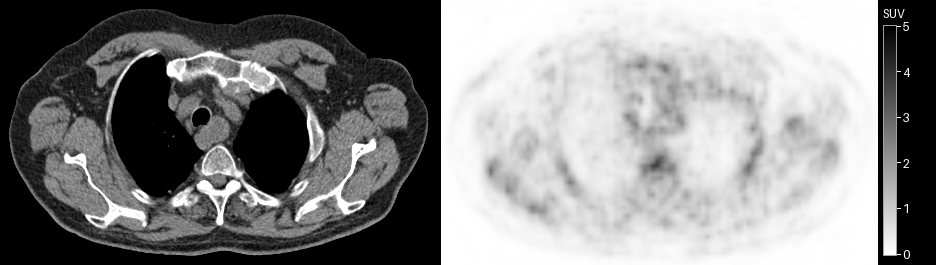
[18F]FDG PET/CT, transverse slice; CT on the left, PET in inverted gray scale on the right.
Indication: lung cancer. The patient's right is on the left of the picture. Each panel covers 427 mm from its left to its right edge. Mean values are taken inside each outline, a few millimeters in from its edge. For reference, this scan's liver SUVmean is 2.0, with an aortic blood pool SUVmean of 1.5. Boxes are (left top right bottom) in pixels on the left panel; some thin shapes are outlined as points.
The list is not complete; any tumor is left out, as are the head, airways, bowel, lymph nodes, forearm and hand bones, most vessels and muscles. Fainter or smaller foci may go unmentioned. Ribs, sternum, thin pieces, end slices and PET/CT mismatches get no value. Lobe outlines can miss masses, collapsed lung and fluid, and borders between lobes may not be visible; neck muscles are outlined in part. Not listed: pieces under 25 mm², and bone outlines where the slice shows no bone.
Thoracic level.
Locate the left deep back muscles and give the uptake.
At (226 198 259 223); SUVmean about 1.0.
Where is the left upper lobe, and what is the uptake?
At (234 92 307 191); SUVmean about 0.4, well below the liver.
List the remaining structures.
Sternum: (184 51 245 85)
Right upper lobe: (112 56 202 195); SUVmean about 0.5, well below the liver
Left scapula: outline 371,140 375,147 356,160 340,194 346,201 363,201 363,204 344,214 331,196 321,199 315,209 296,221 300,207 317,195 327,194 345,178 351,166 352,146; SUVmean about 1.0
Vertebrae (parts of two levels): (201 145 236 175) and (200 181 211 186) and (226 181 239 186) and outline 198,184 215,190 239,185 223,204 222,223 217,223 217,205 208,194 198,189 and (240 193 256 204) and (184 195 196 204); SUVmean about 2.3
Right deep back muscles: (181 198 214 223); SUVmean about 1.1
Right ribs: outline 144,49 147,49 148,52 149,50 156,52 140,57 123,73 111,105 110,120 107,123 107,110 111,103 115,85 131,60 and (172 188 191 205) and (132 190 151 203)
Right scapula: outline 66,154 72,157 83,154 92,183 115,204 142,211 144,223 123,215 105,226 89,220 87,215 103,216 108,210 107,202 90,184 80,165 65,161; SUVmean about 0.9
Left ribs: (258 68 283 92) and (308 110 322 160) and outline 239,172 246,184 260,193 276,199 277,203 266,204 256,201 237,176 and (291 181 307 195)